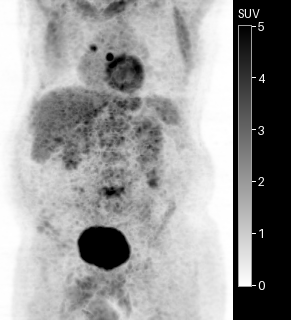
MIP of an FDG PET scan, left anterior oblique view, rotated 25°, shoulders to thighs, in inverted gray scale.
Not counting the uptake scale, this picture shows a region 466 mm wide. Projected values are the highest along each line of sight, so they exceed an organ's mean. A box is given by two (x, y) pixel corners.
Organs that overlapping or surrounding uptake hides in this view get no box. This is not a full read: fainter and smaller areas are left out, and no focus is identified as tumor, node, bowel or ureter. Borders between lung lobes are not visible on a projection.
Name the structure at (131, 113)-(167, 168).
Left kidney, peak SUV 4.3 in this picture.
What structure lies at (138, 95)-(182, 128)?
Spleen, projected value about SUV 2.2.
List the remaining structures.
Heart: (75, 43)-(148, 96); peak above SUV 5, the top of the scale
Right kidney: (57, 119)-(95, 171); peak SUV 4.4 in this picture
Liver: (28, 88)-(123, 165); projected value about SUV 2.7
Urinary bladder: (75, 224)-(132, 272); peak above SUV 5, the top of the scale
A focus of increased uptake lies in the chest, right of the midline, at (105, 52)-(113, 61); peak above SUV 5, the top of the scale. A focus of increased uptake lies over the spine, at (103, 187)-(120, 197); peak above SUV 5, the top of the scale. A focus of increased uptake lies in the chest, right of the midline, at (88, 44)-(98, 51); peak above SUV 5, the top of the scale. Increased uptake in the chest, left of the midline covers (104, 0)-(134, 14) (peak SUV 4.6 in this picture). There is a focus of increased uptake in the lower neck or upper chest, right of the midline (peak SUV 3.4 in this picture), at (79, 4)-(93, 12).